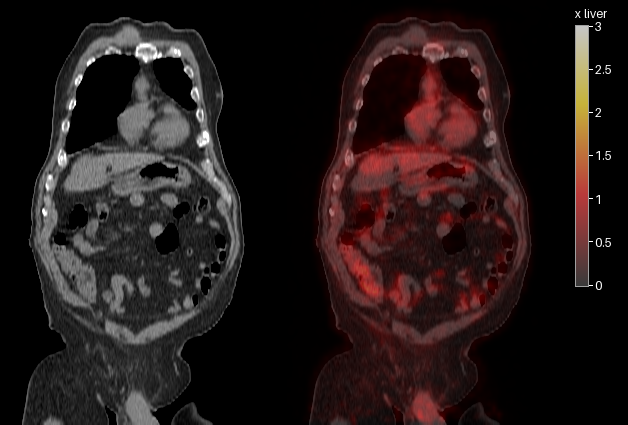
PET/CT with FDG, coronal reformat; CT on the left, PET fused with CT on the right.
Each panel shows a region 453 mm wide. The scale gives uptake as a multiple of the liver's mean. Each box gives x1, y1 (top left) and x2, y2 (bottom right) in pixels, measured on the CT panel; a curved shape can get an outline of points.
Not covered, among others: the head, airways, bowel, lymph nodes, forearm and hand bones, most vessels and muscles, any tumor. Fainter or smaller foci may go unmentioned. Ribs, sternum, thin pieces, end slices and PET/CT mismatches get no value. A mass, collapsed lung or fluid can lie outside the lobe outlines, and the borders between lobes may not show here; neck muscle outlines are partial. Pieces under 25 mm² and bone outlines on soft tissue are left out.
The plane lies in the front part of the trunk.
Liver x1=63 y1=153 x2=161 y2=190: here 0.6 times the whole liver's mean. Right middle lobe, x1=66 y1=100 x2=124 y2=152, mean uptake 0.2 times the liver's. Left upper lobe x1=153 y1=59 x2=195 y2=108: mean uptake 0.1 times the liver's. The right upper lobe is at x1=76 y1=56 x2=137 y2=102, mean uptake 0.2 times the liver's. Stomach, x1=112 y1=159 x2=191 y2=196, mean uptake 0.5 times the liver's. The right atrium is at x1=118 y1=106 x2=153 y2=143, mean uptake 0.8 times the liver's. Right ventricle x1=151 y1=106 x2=188 y2=146: mean uptake 0.7 times the liver's. Aorta at x1=135 y1=78 x2=147 y2=99. Sternum at x1=136 y1=44 x2=157 y2=61. Right ribs at x1=106 y1=47 x2=115 y2=55 and x1=87 y1=56 x2=93 y2=65 and x1=75 y1=75 x2=81 y2=83 and x1=69 y1=100 x2=75 y2=108 and x1=62 y1=122 x2=68 y2=130 and x1=58 y1=150 x2=65 y2=161. Left ribs at x1=193 y1=87 x2=198 y2=99 and x1=197 y1=109 x2=202 y2=121 and x1=203 y1=134 x2=208 y2=143.